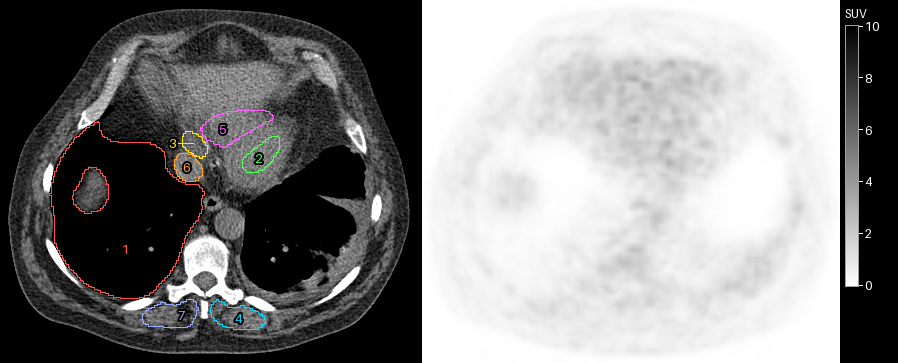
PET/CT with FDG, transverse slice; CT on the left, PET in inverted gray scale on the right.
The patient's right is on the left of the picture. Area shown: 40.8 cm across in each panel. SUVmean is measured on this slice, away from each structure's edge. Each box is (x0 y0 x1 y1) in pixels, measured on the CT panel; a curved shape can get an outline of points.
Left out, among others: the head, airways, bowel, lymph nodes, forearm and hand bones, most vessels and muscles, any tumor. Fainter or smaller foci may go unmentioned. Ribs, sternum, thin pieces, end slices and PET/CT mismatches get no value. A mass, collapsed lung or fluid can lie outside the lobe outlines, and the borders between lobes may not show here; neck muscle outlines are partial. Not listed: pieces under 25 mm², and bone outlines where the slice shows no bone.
Level of the lung bases and upper abdomen.
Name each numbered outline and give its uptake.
1: right lower lobe, SUVmean 0.3
2: left ventricle, SUVmean 1.9
3: right atrium, SUVmean 1.6
4: left deep back muscles, SUVmean 0.8
5: right ventricle, SUVmean 1.9
6: inferior vena cava, SUVmean 0.8
7: right deep back muscles, SUVmean 0.9
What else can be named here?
Liver: (174 62 279 118) and (145 71 172 99) and (86 177 102 203); SUVmean 2.2
Left lower lobe: (241 181 354 292); SUVmean 0.4
Left upper lobe: (286 147 364 197); SUVmean 0.0
Myocardium: (223 119 295 192); SUVmean 1.6
Aorta: (214 208 244 240); SUVmean 1.6
Vertebrae (parts of two levels): (170 237 238 304) and (202 301 207 317); SUVmean 1.8
Right ribs: (77 111 92 129) and (43 165 52 192) and (46 241 79 286) and (125 299 153 309)
Left ribs: (348 125 366 153) and (371 196 379 221) and (316 268 358 304) and (238 290 272 309)